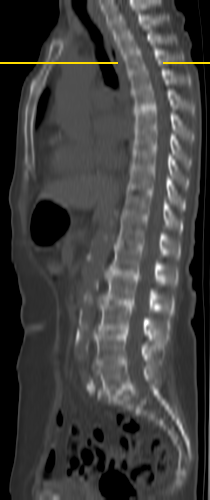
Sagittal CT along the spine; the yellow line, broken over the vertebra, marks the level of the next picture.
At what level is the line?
Level: T4.
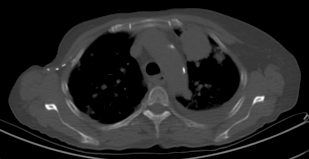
CT, axial slice, bone window.
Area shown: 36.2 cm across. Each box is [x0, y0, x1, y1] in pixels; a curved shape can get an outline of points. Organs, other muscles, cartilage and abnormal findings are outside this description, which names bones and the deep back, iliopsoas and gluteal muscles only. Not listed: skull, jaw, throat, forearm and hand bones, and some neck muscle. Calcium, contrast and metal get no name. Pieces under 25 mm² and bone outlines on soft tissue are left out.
The T4 vertebra is at [147, 87, 168, 106] and [143, 111, 169, 135]. Left 2nd rib at [211, 35, 225, 49]. The left 3rd rib is at [241, 71, 245, 85]. Left 4th rib: [229, 98, 243, 117]. Left 5th rib at [186, 121, 200, 126]. Right 2nd rib at [71, 49, 83, 66]. The right 3rd rib is at [62, 83, 67, 94]. Right 4th rib: [67, 101, 79, 116]. The right 5th rib is at [107, 103, 144, 128]. The sternum is at [128, 19, 171, 30]. Left scapula: outline 258,95 262,95 263,99 256,102 250,108 247,117 236,123 229,130 227,137 215,139 217,134 227,129 248,113 254,97. Right scapula at outline 46,103 54,103 64,122 85,134 95,137 98,143 81,141 80,135 66,125 55,110 48,110 45,107. Left deep back muscles at [161, 118, 183, 134]. The right deep back muscles are at [129, 118, 152, 135].